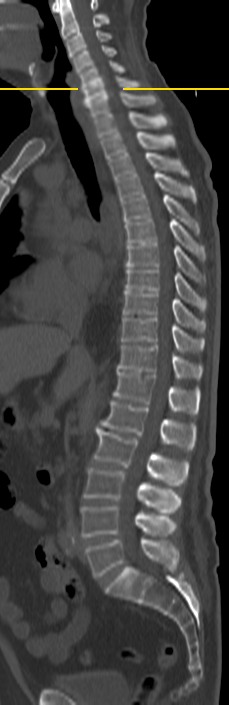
Sagittal CT along the spine; the yellow line, broken over the vertebra, marks the level of the next picture.
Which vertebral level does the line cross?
Level: C6.
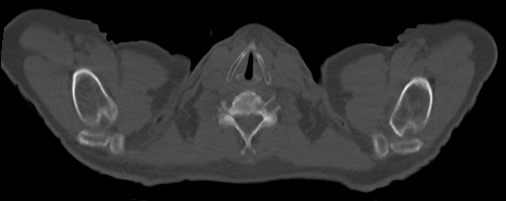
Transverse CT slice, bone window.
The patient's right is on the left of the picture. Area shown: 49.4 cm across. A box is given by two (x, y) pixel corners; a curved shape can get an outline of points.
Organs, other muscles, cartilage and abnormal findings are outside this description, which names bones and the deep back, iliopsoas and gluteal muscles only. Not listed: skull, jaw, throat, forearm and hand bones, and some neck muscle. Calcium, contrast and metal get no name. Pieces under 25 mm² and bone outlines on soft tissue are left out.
Structures:
C6 vertebra: outline (244, 91) (253, 91) (263, 102) (273, 96) (263, 107) (268, 113) (277, 105) (279, 109) (271, 126) (260, 127) (251, 136) (250, 146) (254, 152) (246, 147) (241, 153) (246, 142) (240, 131) (233, 124) (223, 124) (236, 122) (248, 134) (263, 116) (260, 113) (231, 115) (217, 107) (223, 100) (230, 108) (235, 96)
Part of C7: (217, 111)-(234, 123)
Left clavicle: (371, 135)-(388, 157)
Right clavicle: (109, 135)-(124, 153)
Left humerus: (389, 76)-(432, 137)
Right humerus: (72, 66)-(117, 129)
Left scapula: (389, 136)-(422, 153)
Right scapula: (77, 128)-(110, 146)
Left deep back muscles (part): (255, 130)-(280, 155)
Right deep back muscles (part): (211, 130)-(237, 153)